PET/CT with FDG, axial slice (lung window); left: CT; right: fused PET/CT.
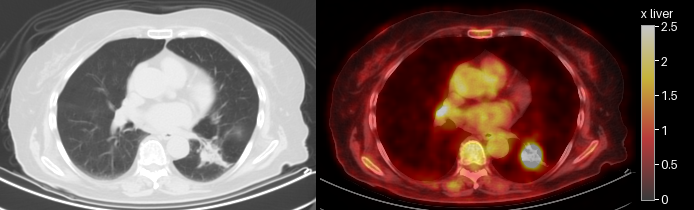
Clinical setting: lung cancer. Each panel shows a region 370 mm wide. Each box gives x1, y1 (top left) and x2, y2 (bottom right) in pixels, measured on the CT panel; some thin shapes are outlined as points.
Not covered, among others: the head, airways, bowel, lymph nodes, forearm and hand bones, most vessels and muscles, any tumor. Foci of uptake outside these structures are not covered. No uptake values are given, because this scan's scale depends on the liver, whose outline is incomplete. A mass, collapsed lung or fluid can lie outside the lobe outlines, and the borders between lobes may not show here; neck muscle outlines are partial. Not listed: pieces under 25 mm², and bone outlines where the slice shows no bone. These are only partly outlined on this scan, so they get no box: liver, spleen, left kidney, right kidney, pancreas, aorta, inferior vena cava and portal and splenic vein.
Chest.
Structures:
Left lower lobe: x1=173 y1=125 x2=249 y2=181
Right lower lobe: x1=57 y1=108 x2=148 y2=180
Right middle lobe: x1=73 y1=89 x2=126 y2=118
Left upper lobe: x1=167 y1=36 x2=258 y2=138
Right upper lobe: x1=57 y1=38 x2=165 y2=111
Myocardium: x1=192 y1=84 x2=209 y2=102
Left atrium: x1=149 y1=104 x2=187 y2=127
Junction of the right ventricular outflow tract and the main pulmonary artery: x1=162 y1=57 x2=186 y2=86
Pulmonary artery: x1=120 y1=110 x2=138 y2=120
Left deep back muscles: x1=159 y1=178 x2=184 y2=191
Right deep back muscles: x1=125 y1=177 x2=151 y2=191
Left scapula: x1=254 y1=141 x2=277 y2=161
Right scapula: x1=42 y1=157 x2=62 y2=174
Sternum: x1=147 y1=30 x2=172 y2=38
Vertebrae (parts of two levels): x1=140 y1=141 x2=165 y2=165 and x1=140 y1=170 x2=166 y2=181 and x1=154 y1=182 x2=157 y2=187
Right ribs: x1=65 y1=61 x2=80 y2=79 and x1=50 y1=93 x2=57 y2=107 and x1=49 y1=115 x2=55 y2=130 and x1=57 y1=141 x2=75 y2=171
Left ribs: x1=240 y1=58 x2=254 y2=75 and x1=258 y1=88 x2=264 y2=101 and x1=257 y1=112 x2=263 y2=128 and x1=234 y1=142 x2=251 y2=170